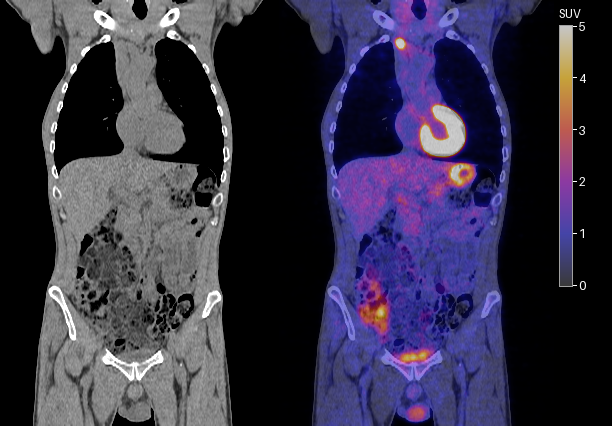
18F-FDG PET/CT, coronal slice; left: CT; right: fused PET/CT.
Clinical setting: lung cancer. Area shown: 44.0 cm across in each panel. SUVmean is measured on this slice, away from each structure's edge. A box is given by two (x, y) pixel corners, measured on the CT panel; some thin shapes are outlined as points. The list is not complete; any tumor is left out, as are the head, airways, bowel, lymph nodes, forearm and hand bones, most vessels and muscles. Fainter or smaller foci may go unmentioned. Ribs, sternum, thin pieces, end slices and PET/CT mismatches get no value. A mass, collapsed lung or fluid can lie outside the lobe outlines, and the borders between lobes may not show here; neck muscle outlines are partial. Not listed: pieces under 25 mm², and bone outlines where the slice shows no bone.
The plane lies in the middle of the trunk.
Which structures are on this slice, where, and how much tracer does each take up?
Structures:
Urinary bladder: (116, 349)-(153, 361); peak SUV 4.7 in this picture
Liver: (59, 154)-(173, 241); SUVmean 1.6
Left lower lobe: (171, 131)-(222, 181) and (153, 156)-(162, 159); SUVmean 0.3
Right lower lobe: (54, 126)-(122, 172); SUVmean 0.2
Right middle lobe: (57, 101)-(121, 134); SUVmean 0.3
Left upper lobe: (155, 38)-(221, 145); SUVmean 0.4
Right upper lobe: (63, 43)-(120, 102); SUVmean 0.5
Pancreas: (118, 201)-(141, 234) and (151, 184)-(164, 204); SUVmean 1.8
Stomach: (166, 163)-(197, 189); SUVmean 3.9
Left thyroid lobe: (139, 8)-(150, 29)
Right thyroid lobe: (126, 8)-(138, 29)
Myocardium: outline (158, 111) (176, 114) (183, 124) (186, 142) (175, 153) (156, 153) (146, 147) (146, 128) (151, 144) (157, 148) (170, 150) (181, 142) (177, 122) (171, 117) (160, 115); above SUV 5, the top of the scale
Right atrium: (116, 105)-(144, 145); SUVmean 1.4
Left ventricle: (146, 113)-(180, 149); above SUV 5, the top of the scale
Aorta: (127, 58)-(156, 117); SUVmean 1.2
Left external iliac or femoral artery: (170, 332)-(175, 341)
Left femoral artery: (181, 364)-(184, 371)
Right external iliac artery: (97, 332)-(101, 337)
Left external iliac or femoral vein: (167, 336)-(174, 352)
Left femoral vein: (174, 362)-(176, 367)
Right external iliac or femoral vein: (97, 338)-(101, 348)
Inferior vena cava: (120, 143)-(139, 159); SUVmean 1.1
Portal and splenic vein: (113, 188)-(126, 196) and (129, 195)-(138, 204)
Pulmonary artery: (145, 81)-(161, 102); SUVmean 1.2
Right gluteus medius: (43, 315)-(51, 341)
Left gluteus minimus: (210, 308)-(214, 312)
Right gluteus minimus: (52, 302)-(64, 337); SUVmean 1.1
Left iliopsoas: (175, 302)-(204, 371); SUVmean 0.8
Right iliopsoas: (65, 308)-(95, 376); SUVmean 0.8
Left pubic bone: (135, 351)-(162, 380); SUVmean 1.3
Left ilium: (202, 289)-(220, 318); SUVmean 1.1
Right ilium: outline (52, 285) (58, 287) (70, 313) (75, 332) (73, 341) (69, 335) (69, 327) (59, 302) (50, 296) (48, 292) (49, 287); SUVmean 1.0
Right pubic bone: outline (105, 349) (118, 360) (126, 364) (133, 364) (133, 378) (131, 380) (111, 363) (102, 361) (102, 357) (106, 352); SUVmean 1.4
Left clavicle: (159, 8)-(178, 27); SUVmean 0.8
Right clavicle: (94, 9)-(115, 29); SUVmean 1.1
Right ribs: (98, 36)-(109, 44) and (81, 47)-(88, 55) and (70, 64)-(75, 74) and (61, 83)-(67, 93) and (57, 101)-(62, 112) and (51, 122)-(56, 132) and (50, 141)-(54, 151) and (52, 165)-(56, 177) and (52, 186)-(59, 196)
Left ribs: (167, 30)-(179, 38) and (188, 45)-(194, 52) and (203, 64)-(208, 72) and (210, 84)-(215, 95) and (217, 105)-(222, 115) and (222, 126)-(225, 136) and (223, 146)-(228, 159) and (221, 171)-(225, 181) and (213, 193)-(222, 204)
On PET there is increased uptake at (126, 355)-(137, 359) and (140, 353)-(145, 356), in or next to the urinary bladder (highest among them: peak SUV 4.7 in this picture).
There is a focus of increased uptake in the chest, right of the midline (peak above SUV 5, the top of the scale), at (115, 38)-(127, 50).
There is increased uptake outside the named organs at (99, 310)-(104, 316) (peak SUV 4.7 in this picture).